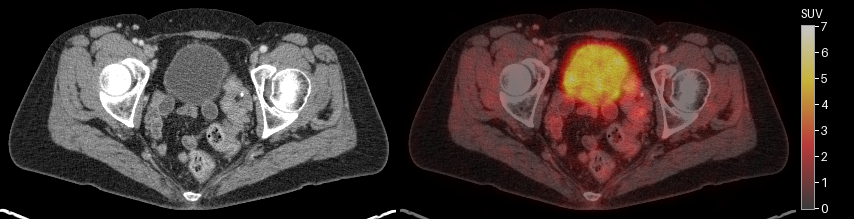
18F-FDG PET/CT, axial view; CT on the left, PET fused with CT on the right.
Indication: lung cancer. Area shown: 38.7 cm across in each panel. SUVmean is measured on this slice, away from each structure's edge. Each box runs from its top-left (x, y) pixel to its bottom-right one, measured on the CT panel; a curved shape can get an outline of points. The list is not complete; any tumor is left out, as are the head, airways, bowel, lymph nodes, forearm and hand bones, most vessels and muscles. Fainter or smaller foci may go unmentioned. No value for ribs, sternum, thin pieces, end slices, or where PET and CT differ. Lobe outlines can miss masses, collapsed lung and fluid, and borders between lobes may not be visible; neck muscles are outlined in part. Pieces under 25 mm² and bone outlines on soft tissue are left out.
Pelvic level.
[{"structure": "urinary bladder", "location": "(164, 43) to (229, 100)", "uptake": "peak SUV 5.9 in this picture"}, {"structure": "left external iliac or femoral artery", "location": "(259, 46) to (266, 52)"}, {"structure": "right external iliac or femoral artery", "location": "(133, 39) to (143, 45)"}, {"structure": "left external iliac or femoral vein", "location": "(250, 52) to (258, 63)"}, {"structure": "right external iliac or femoral vein", "location": "(142, 44) to (154, 57)"}, {"structure": "left gluteus maximus", "location": "outline (344, 119) (351, 122) (354, 140) (343, 151) (299, 161) (255, 182) (222, 191) (222, 181) (233, 170) (276, 147) (326, 132)", "uptake": "SUVmean 0.6"}, {"structure": "right gluteus maximus", "location": "outline (56, 101) (71, 119) (112, 139) (149, 164) (163, 176) (171, 192) (162, 194) (92, 155) (59, 143) (50, 131) (51, 110)", "uptake": "SUVmean 0.6"}, {"structure": "left gluteus medius", "location": "(315, 86) to (341, 128)", "uptake": "SUVmean 1.0"}, {"structure": "right gluteus medius", "location": "(55, 56) to (83, 115)", "uptake": "SUVmean 0.9"}, {"structure": "left gluteus minimus", "location": "(304, 79) to (326, 121)"}, {"structure": "right gluteus minimus", "location": "(79, 72) to (101, 111)", "uptake": "SUVmean 1.3"}, {"structure": "left iliopsoas", "location": "(264, 42) to (300, 65)", "uptake": "SUVmean 0.8"}, {"structure": "right iliopsoas", "location": "(99, 32) to (141, 57)", "uptake": "SUVmean 0.6"}, {"structure": "left hip bone around the acetabulum", "location": "(252, 66) to (297, 137)", "uptake": "SUVmean 0.7"}, {"structure": "right hip bone around the acetabulum", "location": "(101, 58) to (147, 126)", "uptake": "SUVmean 0.5"}, {"structure": "coccyx or lowest sacrum", "location": "(184, 192) to (200, 200)"}, {"structure": "left femur", "location": "(270, 68) to (310, 112)", "uptake": "SUVmean 0.3"}, {"structure": "right femur", "location": "(98, 61) to (131, 95)", "uptake": "SUVmean 0.4"}]